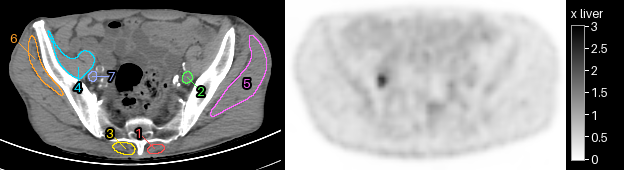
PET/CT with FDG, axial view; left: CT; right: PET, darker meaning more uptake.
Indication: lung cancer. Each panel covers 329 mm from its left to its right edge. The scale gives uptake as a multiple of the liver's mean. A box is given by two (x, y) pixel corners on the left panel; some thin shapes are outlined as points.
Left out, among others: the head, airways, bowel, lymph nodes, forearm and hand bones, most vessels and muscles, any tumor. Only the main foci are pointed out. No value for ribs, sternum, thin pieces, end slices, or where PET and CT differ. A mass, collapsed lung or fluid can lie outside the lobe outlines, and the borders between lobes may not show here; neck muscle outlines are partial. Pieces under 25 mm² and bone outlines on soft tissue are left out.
The slice passes through the pelvis.
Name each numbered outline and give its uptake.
1: left deep back muscles
2: left iliac vein
3: right deep back muscles, mean uptake 0.5 times the liver's
4: right iliopsoas, mean uptake 0.5 times the liver's
5: left gluteus medius, mean uptake 0.4 times the liver's
6: right gluteus minimus, mean uptake 0.4 times the liver's
7: right iliac vein
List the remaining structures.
Left iliac artery: (182, 62)-(188, 71)
Right iliac artery: (96, 66)-(102, 72)
Left gluteus maximus: outline (254, 95) (259, 98) (259, 110) (256, 121) (250, 127) (191, 147) (179, 146) (181, 141) (232, 112); mean uptake 0.4 times the liver's
Right gluteus maximus: outline (32, 104) (40, 107) (63, 126) (96, 138) (104, 145) (105, 150) (99, 152) (64, 146) (49, 140) (30, 115); mean uptake 0.4 times the liver's
Right gluteus medius: outline (20, 46) (25, 48) (28, 66) (35, 77) (72, 109) (75, 114) (73, 121) (65, 121) (56, 116) (16, 81) (12, 66); mean uptake 0.4 times the liver's
Left gluteus minimus: outline (241, 32) (248, 34) (246, 59) (235, 78) (218, 91) (220, 82) (234, 61) (236, 39); mean uptake 0.3 times the liver's
Left iliopsoas: outline (224, 23) (228, 28) (212, 60) (204, 71) (194, 72) (186, 59) (187, 50) (194, 46) (203, 48); mean uptake 0.4 times the liver's
Left ilium: outline (231, 28) (234, 32) (231, 64) (194, 123) (182, 134) (186, 103) (197, 80) (215, 60); mean uptake 0.6 times the liver's
Right ilium: outline (37, 21) (43, 23) (56, 61) (83, 84) (90, 94) (96, 130) (91, 132) (83, 124) (62, 87) (47, 71) (33, 27); mean uptake 0.7 times the liver's
Sacrum: outline (95, 102) (99, 102) (106, 119) (123, 133) (130, 120) (144, 118) (160, 128) (183, 109) (181, 134) (168, 142) (148, 141) (139, 154) (133, 141) (110, 140) (100, 134) (94, 112); mean uptake 0.6 times the liver's
Focal uptake at the edge of the right iliac vein, at (94, 77)-(99, 83): peak uptake 2.4 times the liver's mean.